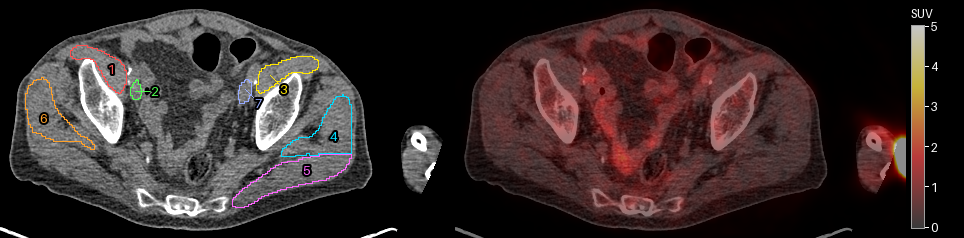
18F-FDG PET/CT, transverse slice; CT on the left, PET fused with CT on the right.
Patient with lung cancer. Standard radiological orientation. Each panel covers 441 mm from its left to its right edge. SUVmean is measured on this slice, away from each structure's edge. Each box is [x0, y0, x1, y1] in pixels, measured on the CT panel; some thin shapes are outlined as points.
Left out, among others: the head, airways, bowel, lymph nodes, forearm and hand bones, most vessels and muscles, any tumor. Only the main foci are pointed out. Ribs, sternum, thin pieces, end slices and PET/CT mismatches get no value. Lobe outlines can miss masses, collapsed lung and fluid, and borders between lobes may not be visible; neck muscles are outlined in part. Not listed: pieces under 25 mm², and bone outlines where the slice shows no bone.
The slice passes through the pelvis.
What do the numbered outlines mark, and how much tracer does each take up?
1: right iliopsoas, SUVmean about 0.5
2: right external iliac vein
3: left iliopsoas, SUVmean about 0.6
4: left gluteus medius, SUVmean about 0.3
5: left gluteus maximus, SUVmean about 0.4
6: right gluteus medius, SUVmean about 0.5
7: left external iliac vein
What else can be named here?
Left external iliac artery: [247, 62, 260, 83]
Right external iliac artery: [129, 65, 137, 83]
Right gluteus maximus: outline 32,133 69,145 91,157 132,188 137,204 127,206 109,193 42,163 33,152; SUVmean about 0.3
Left gluteus minimus: outline 316,87 328,93 320,112 305,129 288,141 282,141 306,109; SUVmean about 0.3
Right gluteus minimus: outline 59,68 69,76 78,106 89,117 97,133 79,124 59,101 53,81; SUVmean about 0.5
Left ilium: [255, 73, 301, 149]; SUVmean about 0.8
Right ilium: [79, 59, 123, 143]; SUVmean about 0.9
Sacrum: [136, 188, 228, 215]; SUVmean about 0.7
A focus of increased uptake lies at the level of the pelvis, 26 cm left of the midline, at [439, 138, 450, 176]; peak over SUV 5, where the scale ends.